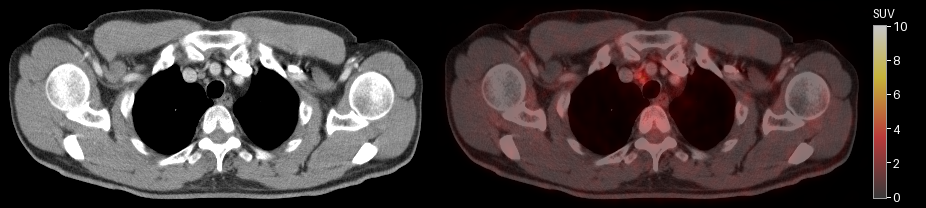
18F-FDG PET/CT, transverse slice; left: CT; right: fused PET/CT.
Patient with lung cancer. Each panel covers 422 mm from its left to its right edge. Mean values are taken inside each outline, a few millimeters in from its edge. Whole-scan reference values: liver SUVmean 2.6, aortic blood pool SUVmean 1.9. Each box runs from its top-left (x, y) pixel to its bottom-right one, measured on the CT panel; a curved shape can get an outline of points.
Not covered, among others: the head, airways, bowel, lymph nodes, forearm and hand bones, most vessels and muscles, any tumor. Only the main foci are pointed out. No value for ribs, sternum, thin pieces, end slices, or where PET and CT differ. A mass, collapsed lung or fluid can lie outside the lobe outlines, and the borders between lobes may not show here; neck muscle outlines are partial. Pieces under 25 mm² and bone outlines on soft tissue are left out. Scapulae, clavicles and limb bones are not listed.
The slice passes through the chest.
Outlined structures:
Left upper lobe: (234, 68) to (298, 147); SUVmean 0.5, well below the liver
Right upper lobe: (133, 67) to (212, 152); SUVmean 0.5, well below the liver
Left deep back muscles: (225, 153) to (255, 174); SUVmean 0.8
Right deep back muscles: (188, 151) to (215, 174); SUVmean 0.9
Sternum: (187, 31) to (243, 50)
Vertebrae (parts of two levels): (204, 105) to (233, 132) and (228, 138) to (236, 141) and outline (201, 141) (210, 141) (213, 144) (238, 141) (240, 144) (224, 153) (219, 171) (216, 155) (207, 147) (199, 146) and (241, 151) to (250, 160) and (190, 153) to (200, 163); SUVmean 2.2
Right ribs: (153, 47) to (173, 72) and (122, 95) to (133, 116) and (133, 139) to (146, 153) and (161, 142) to (193, 164)
Left ribs: outline (262, 45) (270, 51) (273, 60) (283, 68) (285, 77) (273, 67) (267, 67) (262, 63) and (300, 103) to (310, 123) and (287, 139) to (300, 150) and (256, 150) to (266, 157)
There is a focus of increased uptake in the chest, near the midline (peak SUV 4.2 in this picture), at (202, 74) to (209, 80).